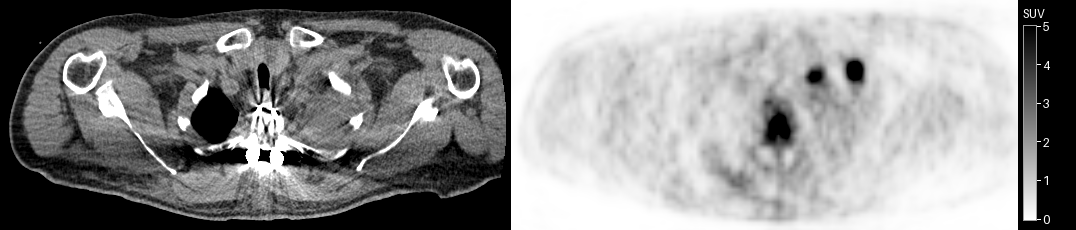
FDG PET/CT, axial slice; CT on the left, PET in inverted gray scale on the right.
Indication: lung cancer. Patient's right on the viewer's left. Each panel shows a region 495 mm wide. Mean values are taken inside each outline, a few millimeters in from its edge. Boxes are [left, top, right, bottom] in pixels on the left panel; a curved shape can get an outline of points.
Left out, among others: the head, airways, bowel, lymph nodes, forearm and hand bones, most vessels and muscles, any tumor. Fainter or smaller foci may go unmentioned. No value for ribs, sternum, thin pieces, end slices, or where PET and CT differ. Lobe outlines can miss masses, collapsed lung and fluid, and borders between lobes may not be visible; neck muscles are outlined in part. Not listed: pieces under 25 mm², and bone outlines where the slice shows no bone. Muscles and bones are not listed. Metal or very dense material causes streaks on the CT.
Lower neck and top of the chest.
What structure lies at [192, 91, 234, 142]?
Right upper lobe, SUVmean 0.6.
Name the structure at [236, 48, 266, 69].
Right thyroid lobe, SUVmean 1.1.
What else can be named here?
Left thyroid lobe: [267, 48, 289, 75]; SUVmean 1.1
Focal uptake in the lower neck or upper chest, left of the midline, next to a left rib, at [333, 58, 353, 85]: peak above SUV 5, the top of the scale. A focus of increased uptake lies at the edge of the spine, at [250, 110, 285, 157]; peak above SUV 5, the top of the scale. There is a focus of increased uptake in the lower neck or upper chest, left of the midline (peak above SUV 5, the top of the scale), at [294, 65, 316, 89]. There is a focus of increased uptake in the lower neck or upper chest, near the midline, next to the spine (peak SUV 3.8 in this picture), at [252, 96, 282, 118]. Focal uptake at the edge of the right deep back muscles, at [218, 173, 232, 187]: peak SUV 3.0 in this picture. There is a focus of increased uptake in the lower neck or upper chest, left of the midline (peak SUV 2.7 in this picture), at [300, 92, 306, 98]. At the edge of a vertebra, degenerative change or muscle can take up FDG; infection, inflammation or a tumor can look the same.